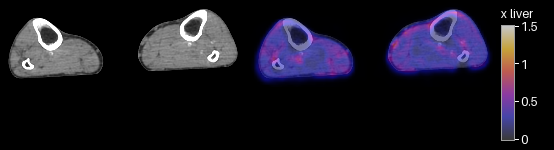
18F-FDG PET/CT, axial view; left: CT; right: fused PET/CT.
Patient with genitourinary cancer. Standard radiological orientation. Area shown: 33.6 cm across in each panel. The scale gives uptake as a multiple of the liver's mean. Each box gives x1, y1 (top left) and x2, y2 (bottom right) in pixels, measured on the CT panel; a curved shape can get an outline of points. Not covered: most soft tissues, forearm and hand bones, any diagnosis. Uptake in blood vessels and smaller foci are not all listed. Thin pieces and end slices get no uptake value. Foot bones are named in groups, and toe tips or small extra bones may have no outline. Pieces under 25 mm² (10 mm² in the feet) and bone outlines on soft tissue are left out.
The slice passes through the lower legs.
The left fibula is at x1=208 y1=50 x2=218 y2=61. Right fibula at x1=22 y1=59 x2=33 y2=69. Left tibia x1=180 y1=10 x2=206 y2=41: mean uptake 0.2 times the liver's. Right tibia, x1=33 y1=18 x2=62 y2=51, mean uptake 0.2 times the liver's.